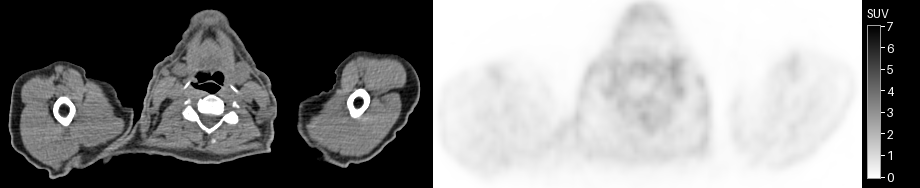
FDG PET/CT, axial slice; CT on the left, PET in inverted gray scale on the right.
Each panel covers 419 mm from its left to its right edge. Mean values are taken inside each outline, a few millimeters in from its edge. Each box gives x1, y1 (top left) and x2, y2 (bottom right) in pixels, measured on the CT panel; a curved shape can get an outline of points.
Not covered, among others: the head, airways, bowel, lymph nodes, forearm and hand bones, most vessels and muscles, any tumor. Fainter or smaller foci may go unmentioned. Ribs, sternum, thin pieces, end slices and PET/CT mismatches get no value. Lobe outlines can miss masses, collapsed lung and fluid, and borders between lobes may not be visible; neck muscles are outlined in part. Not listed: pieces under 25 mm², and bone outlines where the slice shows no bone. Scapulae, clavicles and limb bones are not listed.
The slice passes through the middle of the neck.
Cervical vertebrae (parts of two levels): x1=201 y1=96 x2=223 y2=114 and x1=198 y1=101 x2=203 y2=112 and outline 186,107 191,108 200,123 206,128 212,128 219,124 224,116 232,112 237,116 237,121 230,123 223,120 219,126 211,132 207,132 194,120 187,120 184,117 183,112.